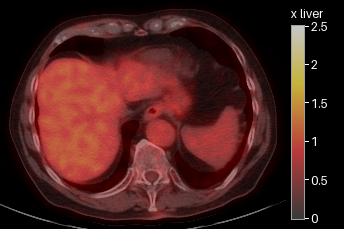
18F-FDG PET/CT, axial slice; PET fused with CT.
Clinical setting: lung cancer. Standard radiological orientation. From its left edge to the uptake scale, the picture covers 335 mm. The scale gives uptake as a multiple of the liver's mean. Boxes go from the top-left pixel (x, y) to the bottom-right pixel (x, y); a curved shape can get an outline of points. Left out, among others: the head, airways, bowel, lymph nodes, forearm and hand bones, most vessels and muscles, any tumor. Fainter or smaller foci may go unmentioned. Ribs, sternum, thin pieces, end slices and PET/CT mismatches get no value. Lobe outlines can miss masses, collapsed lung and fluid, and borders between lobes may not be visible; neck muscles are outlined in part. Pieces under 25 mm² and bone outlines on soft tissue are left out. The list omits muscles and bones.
Level of the lung bases and upper abdomen.
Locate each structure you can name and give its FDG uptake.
Structures:
Liver: (38, 58) to (162, 180); here 1.0 times the whole liver's mean
Left lower lobe: outline (244, 140) (238, 160) (224, 177) (211, 185) (191, 185) (177, 166) (176, 154) (196, 172) (216, 172) (234, 158) and (221, 62) to (248, 94) and (244, 96) to (252, 132)
Right lower lobe: outline (127, 122) (137, 122) (138, 125) (130, 138) (128, 159) (121, 176) (108, 189) (101, 191) (91, 191) (68, 182) (96, 184) (105, 181) (116, 171) (123, 153) (122, 127) and (35, 105) to (37, 116)
Right middle lobe: (53, 36) to (99, 53)
Left upper lobe: outline (195, 27) (206, 29) (219, 37) (233, 51) (236, 61) (218, 61) (211, 49) (196, 44) (188, 36) (172, 32); mean uptake 0.2 times the liver's
Spleen: (181, 106) to (236, 162); mean uptake 0.7 times the liver's
Stomach: (167, 91) to (188, 109)
Right ventricle: (142, 49) to (171, 71)
Aorta: (147, 119) to (174, 145); mean uptake 0.8 times the liver's
Inferior vena cava: (118, 105) to (131, 116)